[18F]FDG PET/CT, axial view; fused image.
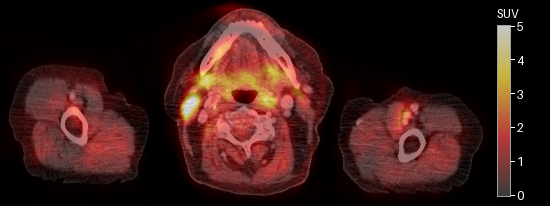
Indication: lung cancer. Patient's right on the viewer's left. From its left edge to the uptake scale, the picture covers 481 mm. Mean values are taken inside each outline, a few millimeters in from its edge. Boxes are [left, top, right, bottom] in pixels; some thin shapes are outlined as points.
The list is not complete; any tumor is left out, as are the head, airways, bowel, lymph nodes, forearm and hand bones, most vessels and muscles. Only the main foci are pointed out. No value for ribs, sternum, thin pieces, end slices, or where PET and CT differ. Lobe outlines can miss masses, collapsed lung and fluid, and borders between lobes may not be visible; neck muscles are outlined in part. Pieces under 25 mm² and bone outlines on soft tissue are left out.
Level of the middle cervical spine.
| Structure | Location | Uptake |
|---|---|---|
| left humerus | [398, 129, 424, 162] | SUVmean 0.7 |
| right humerus | [61, 106, 87, 145] | SUVmean 1.2 |
| cervical vertebrae (parts of two levels) | [219, 107, 273, 158] and [216, 119, 227, 129] | SUVmean 1.5 |
An area of increased uptake lies at the level of the middle of the neck, right of the midline, in front of the spine, covering [181, 65, 288, 121]; peak above SUV 5, the top of the scale. A focus of increased uptake lies at the level of the middle of the neck, over 4 cm in front of the spine, at [213, 45, 228, 64]; peak SUV 3.0 in this picture. Focal uptake at the level of the middle of the neck, far left of the midline, at [295, 88, 301, 96]: peak SUV 3.0 in this picture.